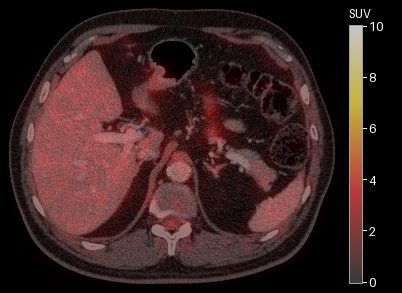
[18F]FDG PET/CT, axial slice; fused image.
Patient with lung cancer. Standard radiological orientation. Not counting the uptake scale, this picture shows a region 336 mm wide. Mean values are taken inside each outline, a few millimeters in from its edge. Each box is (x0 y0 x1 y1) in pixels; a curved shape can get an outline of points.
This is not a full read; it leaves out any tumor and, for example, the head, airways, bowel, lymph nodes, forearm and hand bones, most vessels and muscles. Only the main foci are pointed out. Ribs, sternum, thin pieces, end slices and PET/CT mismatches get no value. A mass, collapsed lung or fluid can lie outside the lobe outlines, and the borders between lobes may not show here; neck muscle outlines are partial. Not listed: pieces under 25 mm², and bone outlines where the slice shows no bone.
Abdominal level.
Left adrenal gland: (203 161 222 177). Liver, (31 50 162 234) and (132 86 158 114), SUVmean 1.9. The pancreas is at (239 150 276 189), SUVmean 1.3. The spleen is at (248 172 304 231), SUVmean 1.8. Stomach, (143 38 198 89) and (206 126 216 142) and (203 95 213 109), SUVmean 0.5. Aorta (166 161 190 182): SUVmean 1.7. Inferior vena cava at (137 147 159 159). Portal and splenic vein: (94 124 142 148) and (226 152 248 168). The left deep back muscles are at (179 237 250 263), SUVmean 0.7. Right deep back muscles (100 235 165 265): SUVmean 0.6. The vertebrae (parts of two levels) are at (151 204 165 217) and (180 223 190 231) and (154 224 161 228) and outline 152,229 164,230 171,235 177,232 190,232 187,236 176,240 173,254 169,254 168,241 164,237 154,234. Right ribs: (40 83 48 102) and (28 124 33 140) and (32 196 44 216) and (82 241 104 248). Left ribs: (300 84 308 103) and (311 126 316 139) and (303 186 308 200) and (262 230 276 240).